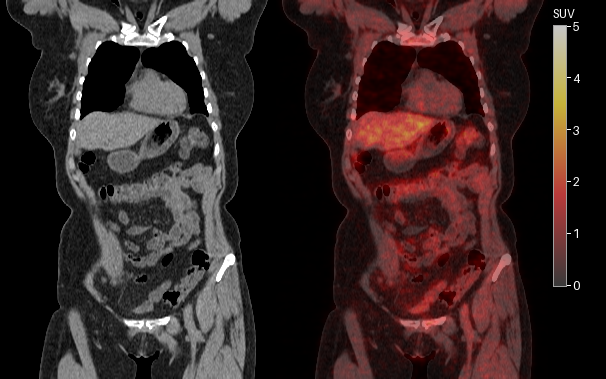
[18F]FDG PET/CT, coronal reformat; CT on the left, PET fused with CT on the right.
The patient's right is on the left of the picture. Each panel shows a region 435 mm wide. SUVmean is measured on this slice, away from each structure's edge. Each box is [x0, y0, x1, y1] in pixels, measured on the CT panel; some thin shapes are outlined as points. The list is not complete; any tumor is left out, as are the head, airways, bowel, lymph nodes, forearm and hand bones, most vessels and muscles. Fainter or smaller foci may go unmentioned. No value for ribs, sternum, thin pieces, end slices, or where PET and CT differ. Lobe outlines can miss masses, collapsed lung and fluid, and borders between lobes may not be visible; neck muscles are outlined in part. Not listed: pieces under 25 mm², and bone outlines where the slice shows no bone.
The plane lies in the front part of the trunk.
The gallbladder is at [73, 148, 81, 155]. The liver is at [75, 111, 160, 149], SUVmean 2.0. The right middle lobe is at [80, 77, 128, 115], SUVmean 0.4. The left upper lobe is at [141, 41, 207, 113], SUVmean 0.3. Right upper lobe, [86, 41, 138, 78], SUVmean 0.4. Stomach, [108, 120, 179, 172], SUVmean 1.0. The myocardium is at outline 162,81 174,81 182,86 186,104 181,113 169,115 159,108 155,100 155,90. Left ventricle, [161, 84, 182, 112], SUVmean 0.9. Right ventricle [129, 69, 165, 115]: SUVmean 0.9. The left external iliac or femoral artery is at [186, 304, 193, 325]. Left external iliac or femoral vein at [183, 308, 189, 324]. The left gluteus medius is at [226, 281, 237, 303]. Left gluteus minimus: [218, 270, 229, 297]. Left iliopsoas, [195, 266, 219, 331], SUVmean 1.0. The left ilium is at outline 228,253 232,253 234,260 232,264 229,264 224,268 219,279 216,280 216,276 218,275 218,272, SUVmean 0.9. Left pubic bone [146, 317, 168, 329]: SUVmean 1.8. Right pubic bone near the pubic tubercle: [124, 319, 142, 327]. Left clavicle, [148, 17, 165, 37], SUVmean 0.9. The right clavicle is at [122, 24, 134, 35], SUVmean 1.0. Sternum: [125, 32, 156, 46]. Right ribs: [110, 36, 113, 40] and [95, 41, 100, 48] and [86, 58, 89, 65] and [79, 77, 83, 83] and [76, 92, 80, 98] and [75, 109, 79, 119] and [70, 129, 74, 138]. Left ribs at [164, 34, 173, 40] and [183, 41, 187, 50] and [194, 56, 196, 63] and [200, 71, 204, 78] and [204, 88, 207, 97] and [207, 103, 210, 112] and [211, 122, 217, 128] and [215, 143, 218, 153].